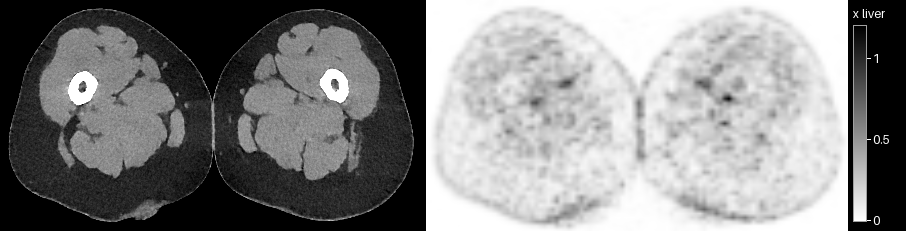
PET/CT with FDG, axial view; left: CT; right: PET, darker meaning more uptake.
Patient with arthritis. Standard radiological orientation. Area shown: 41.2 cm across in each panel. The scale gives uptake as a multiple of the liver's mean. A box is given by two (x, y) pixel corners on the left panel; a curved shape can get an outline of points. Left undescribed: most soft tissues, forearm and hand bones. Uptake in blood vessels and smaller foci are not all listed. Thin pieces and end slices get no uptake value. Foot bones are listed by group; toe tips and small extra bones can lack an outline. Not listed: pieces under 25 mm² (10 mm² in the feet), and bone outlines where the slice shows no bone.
Thighs.
[{"structure": "left femur", "location": "(321, 68)-(349, 101)", "uptake": "mean uptake 0.2 times the liver's"}, {"structure": "right femur", "location": "(69, 69)-(97, 104)", "uptake": "mean uptake 0.2 times the liver's"}]